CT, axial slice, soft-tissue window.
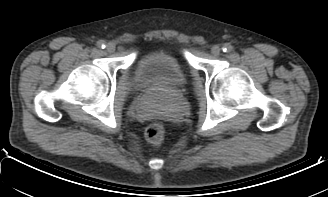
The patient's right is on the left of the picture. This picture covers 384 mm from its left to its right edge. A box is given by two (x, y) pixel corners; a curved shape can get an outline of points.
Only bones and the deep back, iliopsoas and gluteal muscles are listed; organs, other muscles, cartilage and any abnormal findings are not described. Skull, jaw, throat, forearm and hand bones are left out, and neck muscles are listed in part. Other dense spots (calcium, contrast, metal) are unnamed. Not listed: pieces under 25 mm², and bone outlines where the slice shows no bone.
The slice passes through the pelvis.
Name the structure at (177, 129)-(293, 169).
Left gluteus maximus.
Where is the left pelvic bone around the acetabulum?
Outline (184, 52) (228, 64) (212, 78) (210, 84) (216, 97) (237, 112) (232, 117) (210, 128) (201, 129) (208, 106) (206, 77) (188, 61).
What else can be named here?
Coccyx or lowest sacrum: (149, 159)-(162, 168)
Right pelvic bone around the acetabulum: outline (131, 54) (135, 54) (132, 62) (115, 77) (112, 102) (115, 126) (111, 127) (83, 109) (84, 106) (98, 101) (110, 83) (108, 75) (93, 61)
Left femur: (213, 67)-(288, 130)
Right gluteus maximus: (25, 119)-(138, 171)
Right iliopsoas muscle: (61, 44)-(91, 59)
Right femur: (35, 64)-(107, 121)
Right gluteus medius: (20, 79)-(35, 107)
Left iliopsoas muscle: (235, 49)-(265, 82)